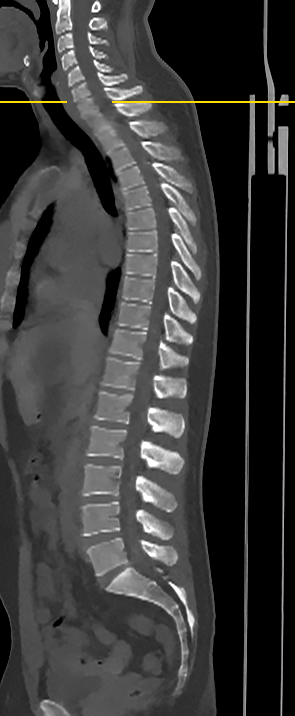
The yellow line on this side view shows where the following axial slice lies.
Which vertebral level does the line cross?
The line crosses the C7 vertebral body.
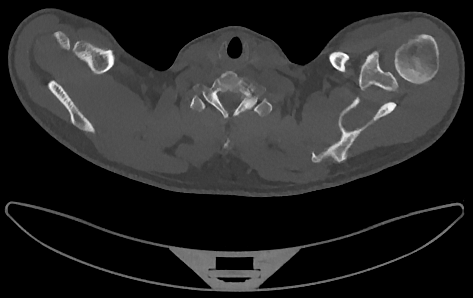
Transverse CT slice, bone window.
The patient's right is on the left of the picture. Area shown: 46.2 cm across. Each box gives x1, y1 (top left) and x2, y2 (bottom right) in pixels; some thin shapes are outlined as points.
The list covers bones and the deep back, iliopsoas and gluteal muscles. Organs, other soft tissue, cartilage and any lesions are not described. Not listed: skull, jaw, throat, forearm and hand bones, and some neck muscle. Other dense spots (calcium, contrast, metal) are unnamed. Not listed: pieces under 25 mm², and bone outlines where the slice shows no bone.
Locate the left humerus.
At x1=392 y1=33 x2=441 y2=86.
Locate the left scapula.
Outline 376,45 381,45 379,66 395,73 401,84 396,94 388,96 395,109 369,124 338,163 316,163 314,156 318,158 343,137 343,116 357,99 362,99 362,104 352,118 362,124 388,95 382,92 366,94 360,87 360,68.
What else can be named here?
Part of T1: x1=242 y1=96 x2=272 y2=115 and x1=190 y1=96 x2=207 y2=110 and x1=222 y1=118 x2=230 y2=150
Right scapula: outline 52,82 65,89 98,131 99,138 74,125 68,109 50,90 and x1=48 y1=32 x2=68 y2=52
Right deep back muscles: x1=192 y1=111 x2=221 y2=148
Right clavicle: x1=74 y1=42 x2=118 y2=74
Left clavicle: x1=328 y1=50 x2=347 y2=69
C7 vertebra: outline 231,78 239,78 247,84 264,88 264,91 256,92 250,87 246,94 213,92 212,97 224,111 222,114 205,100 201,92 193,89 196,84 209,85 216,79 and x1=239 y1=104 x2=249 y2=112
Left deep back muscles: x1=235 y1=116 x2=265 y2=153